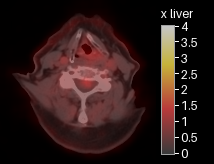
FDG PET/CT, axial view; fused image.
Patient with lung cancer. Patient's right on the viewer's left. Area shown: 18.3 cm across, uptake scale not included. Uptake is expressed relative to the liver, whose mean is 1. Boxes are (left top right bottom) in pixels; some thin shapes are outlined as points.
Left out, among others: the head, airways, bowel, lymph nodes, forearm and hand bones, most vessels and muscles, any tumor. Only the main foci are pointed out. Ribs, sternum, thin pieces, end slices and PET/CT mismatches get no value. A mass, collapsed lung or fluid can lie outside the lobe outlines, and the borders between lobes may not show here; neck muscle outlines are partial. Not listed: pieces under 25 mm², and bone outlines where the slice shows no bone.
The slice passes through the middle of the neck.
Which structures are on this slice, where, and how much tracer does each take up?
| Structure | Location |
|---|---|
| left paraspinal muscles (part) | (90 107 100 120) |
| right paraspinal muscles (part) | (57 103 71 116) |
| cervical vertebrae (parts of three levels) | (63 67 110 96) and outline 63,75 69,76 74,86 80,92 78,93 82,97 85,97 85,107 83,109 81,108 82,102 77,91 73,88 67,88 61,85 60,78 and (78 109 86 122) |